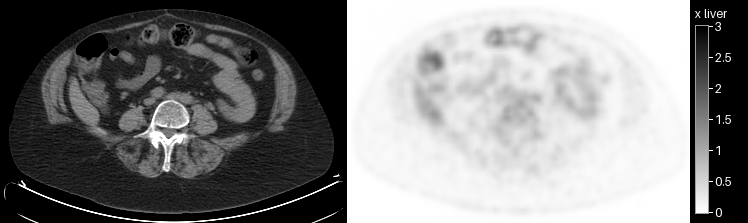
FDG PET/CT, transverse slice; CT on the left, PET in inverted gray scale on the right.
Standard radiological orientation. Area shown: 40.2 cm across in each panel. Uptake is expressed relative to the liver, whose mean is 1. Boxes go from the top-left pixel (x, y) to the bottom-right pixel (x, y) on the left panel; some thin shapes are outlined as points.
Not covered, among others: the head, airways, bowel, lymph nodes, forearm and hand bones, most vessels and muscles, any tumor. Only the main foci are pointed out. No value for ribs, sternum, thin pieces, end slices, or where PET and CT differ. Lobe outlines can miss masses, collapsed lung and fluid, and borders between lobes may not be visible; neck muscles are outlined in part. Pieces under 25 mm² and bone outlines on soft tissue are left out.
Abdominal level.
[{"structure": "liver", "location": "(69, 80) to (98, 122)", "uptake": "mean uptake on this slice 1.0 times the whole liver's mean"}, {"structure": "left common iliac artery", "location": "(181, 93) to (193, 103)"}, {"structure": "right common iliac artery", "location": "(152, 87) to (163, 97)"}, {"structure": "left common iliac vein", "location": "(166, 93) to (184, 103)"}, {"structure": "right common iliac vein", "location": "(144, 97) to (154, 105)"}, {"structure": "left paraspinal muscles", "location": "(173, 143) to (221, 177)", "uptake": "about 0.3 x liver"}, {"structure": "right paraspinal muscles", "location": "(117, 141) to (161, 175)", "uptake": "about 0.3 x liver"}, {"structure": "left psoas muscle", "location": "(192, 105) to (215, 133)", "uptake": "about 0.3 x liver"}, {"structure": "right psoas muscle", "location": "(120, 106) to (145, 130)", "uptake": "about 0.4 x liver"}, {"structure": "vertebrae (parts of two levels)", "location": "(136, 100) to (188, 137) and (151, 132) to (156, 137) and outline (157, 133) (161, 133) (167, 139) (174, 135) (180, 136) (182, 139) (171, 148) (168, 170) (163, 169) (164, 146) (160, 141) (156, 146) (152, 143)", "uptake": "about 0.8 x liver"}]